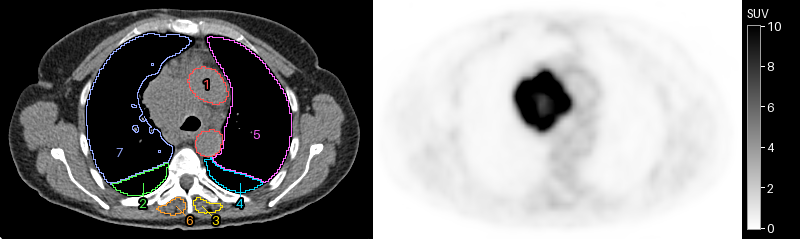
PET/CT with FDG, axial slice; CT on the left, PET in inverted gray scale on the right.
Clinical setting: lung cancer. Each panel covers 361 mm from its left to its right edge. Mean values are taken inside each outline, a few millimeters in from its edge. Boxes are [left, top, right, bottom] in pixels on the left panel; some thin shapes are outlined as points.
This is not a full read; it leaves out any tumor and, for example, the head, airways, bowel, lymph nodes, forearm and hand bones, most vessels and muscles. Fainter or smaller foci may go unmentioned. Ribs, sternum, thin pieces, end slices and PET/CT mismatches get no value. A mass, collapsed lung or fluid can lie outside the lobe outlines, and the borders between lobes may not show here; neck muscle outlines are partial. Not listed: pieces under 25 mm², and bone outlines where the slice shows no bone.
Chest.
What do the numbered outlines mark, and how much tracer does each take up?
1: aorta, SUVmean 1.9
2: right lower lobe, SUVmean 0.5
3: left deep back muscles, SUVmean 1.2
4: left lower lobe
5: left upper lobe, SUVmean 0.3
6: right deep back muscles, SUVmean 1.7
7: right upper lobe, SUVmean 0.3
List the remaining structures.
Left scapula: outline 314,144 321,144 322,148 310,159 306,173 270,205 304,172 310,148
Right scapula: outline 53,148 62,150 73,178 106,204 107,208 70,178 65,164 52,155 51,150
Sternum: [172, 20, 199, 33]
Vertebrae (parts of two levels): [170, 148, 200, 173] and [158, 177, 185, 204] and [189, 179, 217, 201] and [186, 197, 191, 212]; SUVmean 2.1
Right ribs: [118, 28, 139, 45] and [81, 83, 89, 104] and [81, 136, 86, 155] and [92, 170, 103, 189] and outline 169,174 172,176 170,186 151,204 124,204 123,200 130,197 140,197 155,191 165,182
Left ribs: [236, 36, 257, 53] and [286, 89, 296, 110] and [290, 139, 297, 158] and outline 202,169 206,177 220,188 248,199 240,202 224,200 201,182 199,174 and [270, 171, 285, 189]
An area of increased uptake lies in the chest, right of the midline, next to the right upper lobe and the aorta, covering [139, 65, 203, 134]; peak above SUV 10, the top of the scale.